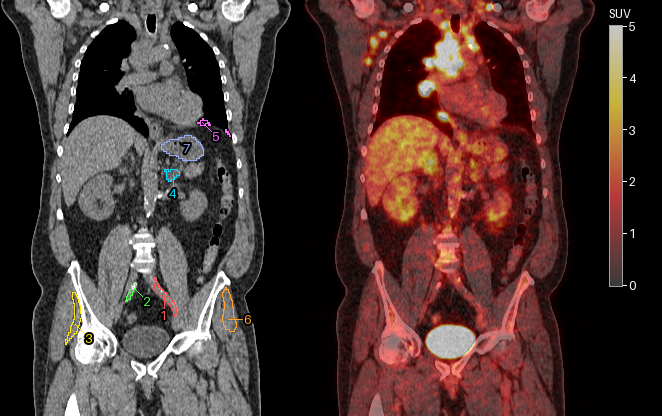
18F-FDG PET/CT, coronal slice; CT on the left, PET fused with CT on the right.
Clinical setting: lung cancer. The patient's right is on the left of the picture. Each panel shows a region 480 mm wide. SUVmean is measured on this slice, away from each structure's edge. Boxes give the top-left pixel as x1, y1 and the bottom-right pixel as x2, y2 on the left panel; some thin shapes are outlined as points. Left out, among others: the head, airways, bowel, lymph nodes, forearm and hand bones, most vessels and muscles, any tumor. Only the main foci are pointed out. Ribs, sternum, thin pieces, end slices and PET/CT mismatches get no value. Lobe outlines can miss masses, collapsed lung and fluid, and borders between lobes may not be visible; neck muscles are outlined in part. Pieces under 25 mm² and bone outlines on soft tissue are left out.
The plane lies in the middle of the trunk.
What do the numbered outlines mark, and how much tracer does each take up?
1: left iliac artery
2: right iliac artery
3: right gluteus minimus, SUVmean 0.9
4: left adrenal gland
5: left lower lobe
6: left gluteus medius, SUVmean 0.8
7: stomach, SUVmean 2.0
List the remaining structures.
Right adrenal gland: x1=119 y1=156 x2=133 y2=173
Urinary bladder: x1=123 y1=326 x2=168 y2=357; peak above SUV 5, the top of the scale
Left kidney: x1=180 y1=189 x2=207 y2=220; SUVmean 1.9
Right kidney: x1=78 y1=172 x2=114 y2=220; SUVmean 2.6
Liver: x1=61 y1=116 x2=135 y2=205 and x1=135 y1=137 x2=144 y2=155; SUVmean 2.6
Right lower lobe: x1=68 y1=94 x2=146 y2=136; SUVmean 0.6
Right middle lobe: x1=77 y1=82 x2=130 y2=98; SUVmean 0.5
Left upper lobe: x1=171 y1=22 x2=226 y2=130; SUVmean 0.5
Right upper lobe: x1=77 y1=21 x2=134 y2=87; SUVmean 0.5
Pancreas: x1=182 y1=163 x2=203 y2=177; SUVmean 1.6
Left thyroid lobe: x1=158 y1=9 x2=161 y2=16
Right thyroid lobe: x1=141 y1=11 x2=142 y2=16
Myocardium: x1=170 y1=90 x2=202 y2=125; SUVmean 1.4
Left atrium: x1=138 y1=82 x2=179 y2=113; SUVmean 1.6
Left ventricle: x1=173 y1=97 x2=191 y2=115
Aorta: x1=143 y1=169 x2=157 y2=213 and x1=154 y1=47 x2=166 y2=57; SUVmean 2.0
Left iliac vein: x1=143 y1=272 x2=154 y2=289
Left external iliac vein: x1=171 y1=317 x2=179 y2=331
Right iliac vein: x1=125 y1=270 x2=136 y2=291 and x1=115 y1=304 x2=121 y2=319; SUVmean 1.1
Inferior vena cava: x1=134 y1=135 x2=138 y2=145
Portal and splenic vein: x1=178 y1=165 x2=181 y2=168
Pulmonary artery: x1=126 y1=69 x2=155 y2=83 and x1=159 y1=62 x2=172 y2=74; SUVmean 2.0
Right gluteus medius: x1=49 y1=275 x2=71 y2=349; SUVmean 0.9
Left gluteus minimus: x1=213 y1=296 x2=224 y2=336; SUVmean 0.9
Left iliopsoas: x1=159 y1=229 x2=214 y2=327 and x1=194 y1=347 x2=215 y2=370; SUVmean 0.8
Right iliopsoas: x1=80 y1=225 x2=130 y2=325 and x1=80 y1=367 x2=93 y2=381; SUVmean 0.8
Left ilium, acetabulum and pubic bone: outline 220,270 228,277 229,282 218,290 214,298 210,323 207,328 207,333 209,334 204,336 196,334 186,349 182,349 179,353 174,351 166,353 162,363 158,365 155,371 156,376 154,378 151,374 148,374 147,365 159,357 159,354 167,348 175,335 196,329 202,309 213,291 215,279; SUVmean 1.5
Right ilium and acetabulum: outline 71,260 76,260 78,264 81,291 94,316 116,339 118,351 114,355 106,355 103,342 101,344 99,340 94,338 82,340 78,336 82,327 82,313 77,292 71,275 68,273; SUVmean 1.6
Right pubic bone: x1=131 y1=360 x2=144 y2=379; SUVmean 1.9
Left clavicle: x1=188 y1=4 x2=196 y2=10
Right clavicle: x1=100 y1=4 x2=107 y2=10
Left femur: x1=194 y1=341 x2=202 y2=349
Right femur: x1=75 y1=337 x2=103 y2=364 and x1=64 y1=394 x2=78 y2=415; SUVmean 1.1
Left humerus: x1=222 y1=0 x2=249 y2=21; SUVmean 1.3
Right humerus: x1=46 y1=0 x2=69 y2=18; SUVmean 1.4
Vertebrae (parts of two levels): x1=139 y1=232 x2=149 y2=237 and x1=133 y1=244 x2=153 y2=261
Right ribs: x1=106 y1=19 x2=116 y2=23 and x1=91 y1=32 x2=97 y2=36 and x1=80 y1=47 x2=85 y2=51 and x1=75 y1=60 x2=79 y2=66 and x1=72 y1=73 x2=77 y2=80 and x1=71 y1=88 x2=74 y2=95 and x1=68 y1=105 x2=72 y2=113 and x1=64 y1=124 x2=67 y2=134 and x1=57 y1=146 x2=61 y2=156 and x1=56 y1=174 x2=59 y2=181 and x1=57 y1=208 x2=62 y2=218
Left ribs: x1=183 y1=22 x2=193 y2=27 and x1=200 y1=34 x2=206 y2=40 and x1=213 y1=47 x2=218 y2=53 and x1=219 y1=60 x2=224 y2=66 and x1=221 y1=77 x2=224 y2=83 and x1=224 y1=92 x2=228 y2=100 and x1=227 y1=111 x2=230 y2=121 and x1=232 y1=135 x2=236 y2=143 and x1=237 y1=159 x2=240 y2=168 and x1=239 y1=187 x2=242 y2=196
There is a focus of increased uptake in the right lung field, in or next to the right middle lobe (peak above SUV 5, the top of the scale), at x1=114 y1=81 x2=130 y2=96. An area of increased uptake lies in the chest, near the midline, next to the right upper lobe and the pulmonary artery, covering x1=119 y1=21 x2=158 y2=74; peak above SUV 5, the top of the scale. A focus of increased uptake lies in the chest, near the midline, next to the right lower lobe, at x1=133 y1=112 x2=144 y2=121; peak above SUV 5, the top of the scale. Focal uptake in the lower neck, left of the midline, next to the left clavicle, at x1=182 y1=4 x2=187 y2=10: peak above SUV 5, the top of the scale. Focal uptake in the chest, right of the midline, at x1=75 y1=32 x2=81 y2=36: peak above SUV 5, the top of the scale. A focus of increased uptake lies in the chest, left of the midline, next to the left upper lobe and the aorta, at x1=162 y1=36 x2=174 y2=50; peak above SUV 5, the top of the scale.
There is also increased uptake at x1=122 y1=159 x2=129 y2=164 (peak SUV 4.8 in this picture).